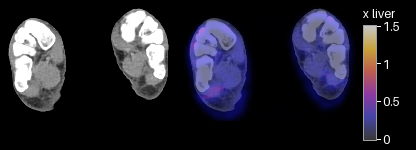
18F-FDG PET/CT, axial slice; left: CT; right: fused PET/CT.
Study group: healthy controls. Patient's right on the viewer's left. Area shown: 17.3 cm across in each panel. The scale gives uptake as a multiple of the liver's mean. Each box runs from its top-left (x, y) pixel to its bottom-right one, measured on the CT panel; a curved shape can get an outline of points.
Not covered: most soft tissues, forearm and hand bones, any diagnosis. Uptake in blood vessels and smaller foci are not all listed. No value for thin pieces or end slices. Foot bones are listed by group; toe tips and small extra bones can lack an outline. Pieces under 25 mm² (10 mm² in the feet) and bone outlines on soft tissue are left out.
Ankle or foot level.
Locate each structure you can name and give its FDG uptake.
Anatomy and uptake:
Left tarsal and metatarsal bones: (121, 12) to (164, 78)
Right tarsal and metatarsal bones: (13, 21) to (54, 91); about 0.2 x liver